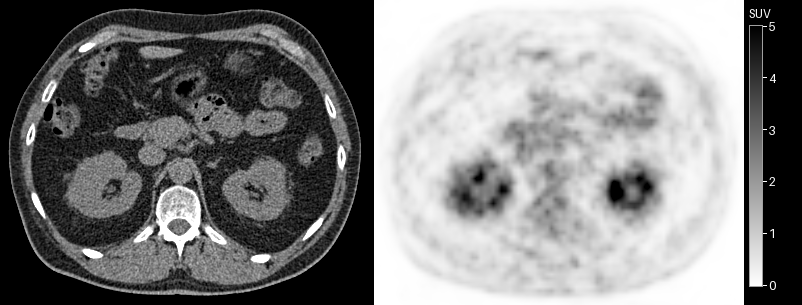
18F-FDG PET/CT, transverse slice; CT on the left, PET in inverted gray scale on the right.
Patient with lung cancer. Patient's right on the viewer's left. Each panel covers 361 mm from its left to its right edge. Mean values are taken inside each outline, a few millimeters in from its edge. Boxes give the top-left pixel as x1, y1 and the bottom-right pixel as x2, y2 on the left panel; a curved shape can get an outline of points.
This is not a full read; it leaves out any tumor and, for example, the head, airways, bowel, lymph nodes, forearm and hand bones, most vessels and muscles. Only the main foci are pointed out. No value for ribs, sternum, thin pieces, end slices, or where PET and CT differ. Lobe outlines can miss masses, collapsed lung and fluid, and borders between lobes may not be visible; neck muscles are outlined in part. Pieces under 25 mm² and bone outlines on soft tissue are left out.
Abdomen.
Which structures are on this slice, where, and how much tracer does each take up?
The left adrenal gland is at x1=207 y1=157 x2=221 y2=168. Left kidney x1=222 y1=158 x2=287 y2=219: SUVmean 3.1. Right kidney x1=67 y1=152 x2=141 y2=217: SUVmean 3.0. Liver: x1=139 y1=46 x2=181 y2=57. The pancreas is at x1=145 y1=115 x2=197 y2=146, SUVmean 1.9. Stomach: x1=171 y1=70 x2=206 y2=100 and x1=228 y1=55 x2=252 y2=71. Aorta, x1=168 y1=158 x2=195 y2=182, SUVmean 2.1. The inferior vena cava is at x1=138 y1=144 x2=166 y2=165, SUVmean 2.0. Portal and splenic vein at x1=202 y1=135 x2=210 y2=142. The left deep back muscles are at x1=185 y1=241 x2=255 y2=280, SUVmean 0.8. The right deep back muscles are at x1=96 y1=243 x2=173 y2=277, SUVmean 0.9. Vertebra x1=156 y1=184 x2=200 y2=257: SUVmean 2.0. Right ribs at x1=42 y1=80 x2=55 y2=100 and x1=27 y1=123 x2=33 y2=143 and x1=31 y1=192 x2=44 y2=216 and x1=134 y1=227 x2=152 y2=242 and x1=82 y1=249 x2=101 y2=257. Left ribs at x1=325 y1=94 x2=335 y2=116 and x1=338 y1=146 x2=344 y2=168 and x1=304 y1=218 x2=323 y2=239 and x1=205 y1=227 x2=226 y2=243 and x1=251 y1=255 x2=269 y2=262.
Increased uptake in or close to the left kidney lies at x1=236 y1=181 x2=249 y2=201, x1=262 y1=176 x2=269 y2=182 and x1=269 y1=182 x2=276 y2=191; brightest of these: peak above SUV 5, the top of the scale. Increased uptake in or close to the right kidney lies at x1=100 y1=172 x2=108 y2=180 and x1=126 y1=186 x2=131 y2=192; brightest of these: peak above SUV 5, the top of the scale.